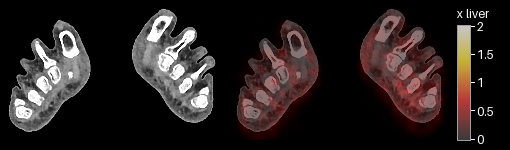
PET/CT with FDG, axial view; CT on the left, PET fused with CT on the right.
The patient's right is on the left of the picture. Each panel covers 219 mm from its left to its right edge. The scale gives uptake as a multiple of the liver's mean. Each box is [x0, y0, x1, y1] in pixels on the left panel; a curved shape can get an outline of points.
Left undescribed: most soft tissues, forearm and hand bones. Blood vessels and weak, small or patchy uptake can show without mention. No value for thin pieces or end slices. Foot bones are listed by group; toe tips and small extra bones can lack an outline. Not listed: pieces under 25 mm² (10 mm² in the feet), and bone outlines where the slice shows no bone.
The slice passes through the ankles or feet.
Anatomy and uptake:
Left metatarsal bones: [158, 52, 184, 77] and [192, 91, 207, 107] and [180, 77, 194, 93]; mean uptake 0.2 times the liver's
Right metatarsal bones: [37, 63, 61, 91] and [16, 101, 30, 117] and [28, 89, 41, 103] and [68, 69, 73, 77]; mean uptake 0.2 times the liver's
Left toe bones: [146, 14, 171, 42] and [166, 31, 193, 56] and [195, 71, 199, 74]
Right toe bones: [60, 29, 79, 57] and [36, 45, 54, 65] and [16, 100, 21, 102]; mean uptake 0.1 times the liver's